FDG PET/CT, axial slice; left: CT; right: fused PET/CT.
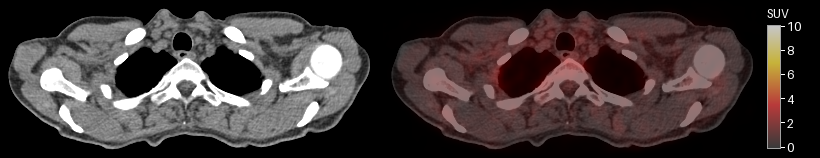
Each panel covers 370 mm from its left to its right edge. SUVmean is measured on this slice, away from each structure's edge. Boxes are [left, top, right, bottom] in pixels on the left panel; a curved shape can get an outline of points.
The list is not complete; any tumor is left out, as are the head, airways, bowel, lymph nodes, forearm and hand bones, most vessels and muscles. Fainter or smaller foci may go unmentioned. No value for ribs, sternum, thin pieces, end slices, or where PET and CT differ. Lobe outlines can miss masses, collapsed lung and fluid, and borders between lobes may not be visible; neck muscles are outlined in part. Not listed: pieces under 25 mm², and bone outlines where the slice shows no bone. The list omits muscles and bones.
Level of the thoracic inlet.
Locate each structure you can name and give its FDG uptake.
Left upper lobe, [202, 49, 261, 94], SUVmean 0.5. The right upper lobe is at [116, 49, 176, 95], SUVmean 0.8.